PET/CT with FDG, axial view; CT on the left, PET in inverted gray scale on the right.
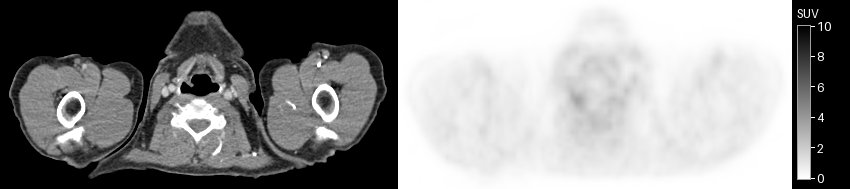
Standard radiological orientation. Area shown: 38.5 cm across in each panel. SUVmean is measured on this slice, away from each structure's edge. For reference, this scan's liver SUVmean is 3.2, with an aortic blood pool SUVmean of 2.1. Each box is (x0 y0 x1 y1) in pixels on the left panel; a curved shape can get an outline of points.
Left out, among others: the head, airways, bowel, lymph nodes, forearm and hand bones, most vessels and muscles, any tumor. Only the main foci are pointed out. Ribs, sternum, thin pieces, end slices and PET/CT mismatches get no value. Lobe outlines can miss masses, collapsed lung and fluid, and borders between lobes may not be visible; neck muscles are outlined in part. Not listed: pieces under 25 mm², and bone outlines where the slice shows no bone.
The slice passes through the middle of the neck.
Left humerus, (312 84 338 122), SUVmean 0.6. The right humerus is at (57 91 84 128), SUVmean 0.7. The left scapula is at (317 127 337 139). Right scapula: (57 128 82 142). Cervical vertebrae (parts of two levels) at (193 99 203 103) and (172 104 225 141).